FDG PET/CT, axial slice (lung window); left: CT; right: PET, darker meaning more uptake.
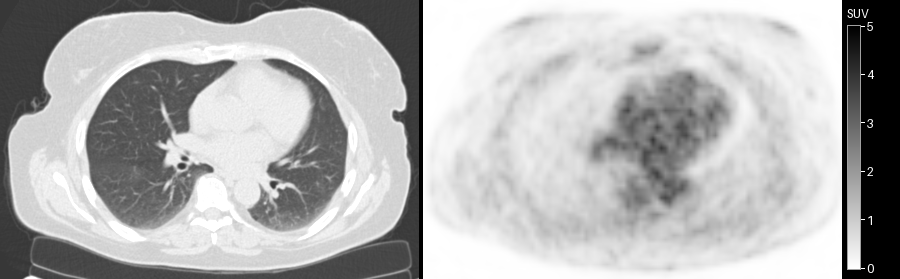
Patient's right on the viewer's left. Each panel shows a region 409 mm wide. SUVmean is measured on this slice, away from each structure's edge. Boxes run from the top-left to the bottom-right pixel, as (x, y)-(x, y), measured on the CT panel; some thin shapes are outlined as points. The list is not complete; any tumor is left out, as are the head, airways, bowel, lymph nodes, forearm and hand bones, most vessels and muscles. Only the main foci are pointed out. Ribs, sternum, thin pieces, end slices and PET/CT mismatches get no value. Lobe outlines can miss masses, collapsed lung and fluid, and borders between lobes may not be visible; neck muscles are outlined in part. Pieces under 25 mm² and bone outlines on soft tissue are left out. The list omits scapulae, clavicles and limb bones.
Chest.
Structures:
Left lower lobe: (248, 169)-(331, 231); SUVmean 1.1
Right lower lobe: (89, 160)-(213, 229); SUVmean 0.9
Right middle lobe: (86, 95)-(188, 165) and (218, 61)-(233, 76); SUVmean 0.7
Left upper lobe: (263, 58)-(347, 194); SUVmean 0.6
Right upper lobe: (103, 60)-(227, 117) and (88, 152)-(114, 169); SUVmean 0.5
Myocardium: (252, 89)-(308, 145); SUVmean 2.4
Left atrium: (208, 133)-(267, 169); SUVmean 2.9
Right atrium: (191, 87)-(213, 122); SUVmean 2.5
Left ventricle: (274, 104)-(294, 129)
Right ventricle: (229, 69)-(282, 111); SUVmean 2.3
Aorta: (206, 101)-(244, 129) and (234, 178)-(259, 205); SUVmean 2.8
Left deep back muscles: (218, 227)-(256, 246); SUVmean 1.0
Right deep back muscles: (171, 226)-(208, 246); SUVmean 1.0
Sternum: (204, 46)-(236, 60)
Vertebrae (parts of two levels): (197, 178)-(227, 211) and (191, 218)-(231, 229) and (211, 234)-(216, 242); SUVmean 2.4
Right ribs: outline (146, 55) (148, 60) (121, 74) (100, 94) (101, 89) (112, 75) (132, 61) (139, 60) and (77, 124)-(84, 154) and (83, 177)-(96, 208) and (188, 210)-(194, 219) and (111, 223)-(145, 240)
Left ribs: (288, 55)-(328, 86) and (349, 124)-(356, 151) and (342, 170)-(354, 196) and (229, 206)-(242, 221) and (298, 209)-(336, 239)